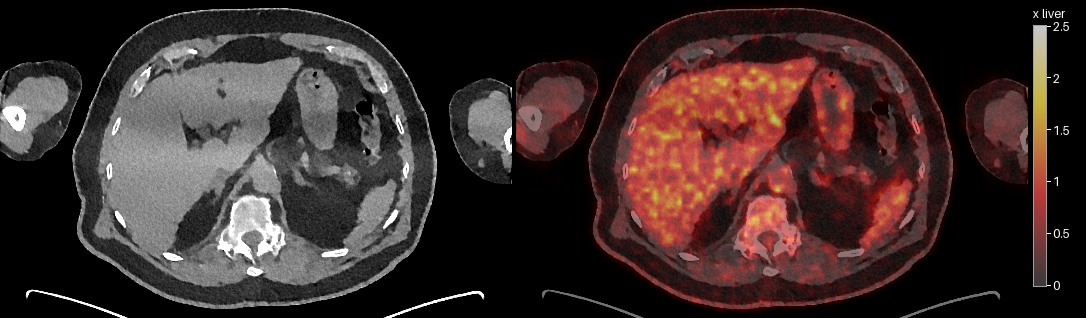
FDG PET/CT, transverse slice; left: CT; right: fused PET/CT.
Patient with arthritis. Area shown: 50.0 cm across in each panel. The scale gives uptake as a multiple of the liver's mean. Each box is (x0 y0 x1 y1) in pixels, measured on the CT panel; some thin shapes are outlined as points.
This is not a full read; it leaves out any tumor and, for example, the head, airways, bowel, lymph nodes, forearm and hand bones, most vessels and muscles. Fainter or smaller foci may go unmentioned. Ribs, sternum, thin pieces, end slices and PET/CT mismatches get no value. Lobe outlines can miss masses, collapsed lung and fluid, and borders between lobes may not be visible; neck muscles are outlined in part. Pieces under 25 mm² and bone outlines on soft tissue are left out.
Abdomen.
Left adrenal gland: (292 166 311 184). The right adrenal gland is at (207 173 232 196). The liver is at (112 56 301 248), mean uptake on this slice 1.0 times the whole liver's mean. Pancreas at (341 165 357 184). The spleen is at (345 180 395 244), mean uptake 0.9 times the liver's. Stomach (296 67 337 149): mean uptake 0.6 times the liver's. The aorta is at (252 166 277 192), mean uptake 0.8 times the liver's. The inferior vena cava is at (216 150 246 172), mean uptake 0.8 times the liver's. Portal and splenic vein at (204 137 223 149) and (321 166 338 173). The left deep back muscles are at (261 249 327 282), mean uptake 0.3 times the liver's. Right deep back muscles, (177 254 245 282), mean uptake 0.4 times the liver's. Left humerus: (505 126 511 152). Right humerus, (3 105 25 130), mean uptake 0.2 times the liver's. The vertebrae (parts of two levels) are at (224 196 280 256) and (258 248 266 254) and (241 251 248 256) and (247 268 260 274), mean uptake 1.0 times the liver's. Right ribs: (132 81 142 94) and (112 118 120 133) and (107 163 111 177) and (115 211 125 227) and (163 252 182 260). Left ribs: (381 84 387 91) and (395 115 402 133) and (403 161 408 176) and (385 209 397 227) and (322 249 348 257).